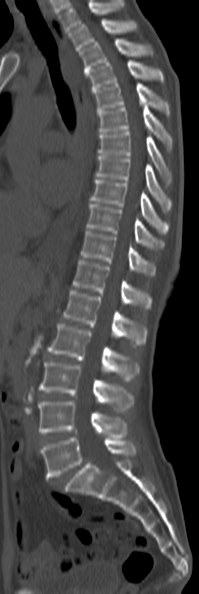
CT, side view through the middle of the spine, bone window.
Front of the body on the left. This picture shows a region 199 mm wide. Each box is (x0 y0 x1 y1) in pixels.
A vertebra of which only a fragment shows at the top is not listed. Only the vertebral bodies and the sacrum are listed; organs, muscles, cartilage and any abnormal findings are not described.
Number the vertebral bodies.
[{"structure": "C7", "location": "(54 0 69 9) (cut by the top edge)"}, {"structure": "T1", "location": "(61 10 79 27)"}, {"structure": "T2", "location": "(71 28 91 46)"}, {"structure": "T3", "location": "(82 46 103 66)"}, {"structure": "T4", "location": "(88 66 114 86)"}, {"structure": "T5", "location": "(96 87 122 107)"}, {"structure": "T6", "location": "(100 110 126 131)"}, {"structure": "T7", "location": "(100 134 130 155)"}, {"structure": "T8", "location": "(99 159 130 179)"}, {"structure": "T9", "location": "(95 183 126 204)"}, {"structure": "T10", "location": "(88 207 120 230)"}, {"structure": "T11", "location": "(82 234 114 259)"}, {"structure": "T12", "location": "(75 261 108 289)"}, {"structure": "L1", "location": "(64 292 99 323)"}, {"structure": "L2", "location": "(51 327 90 357)"}, {"structure": "L3", "location": "(42 363 80 392)"}, {"structure": "L4", "location": "(40 402 75 431)"}, {"structure": "L5", "location": "(43 438 80 476)"}, {"structure": "sacrum and coccyx", "location": "(64 462 188 575)"}]